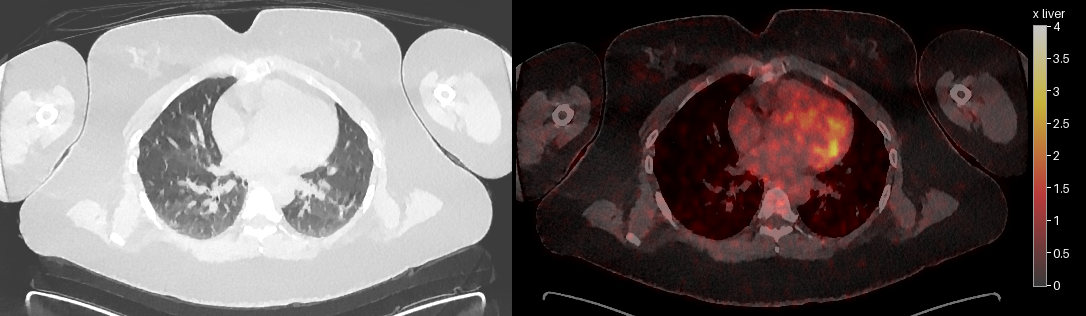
FDG PET/CT, axial slice (lung window); left: CT; right: fused PET/CT.
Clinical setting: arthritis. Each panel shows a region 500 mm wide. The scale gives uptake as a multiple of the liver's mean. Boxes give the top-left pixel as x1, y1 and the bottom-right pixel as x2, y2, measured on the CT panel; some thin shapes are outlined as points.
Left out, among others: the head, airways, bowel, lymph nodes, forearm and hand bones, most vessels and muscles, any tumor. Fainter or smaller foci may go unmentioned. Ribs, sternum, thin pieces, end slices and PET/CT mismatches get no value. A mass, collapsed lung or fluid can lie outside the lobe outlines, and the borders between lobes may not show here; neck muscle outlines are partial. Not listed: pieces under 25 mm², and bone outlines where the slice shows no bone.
The slice passes through the chest.
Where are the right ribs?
At x1=163 y1=79 x2=194 y2=107 and x1=131 y1=130 x2=142 y2=147 and x1=129 y1=156 x2=136 y2=172 and x1=140 y1=191 x2=159 y2=226.
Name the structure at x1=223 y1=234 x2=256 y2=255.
Right deep back muscles, mean uptake 0.3 times the liver's.
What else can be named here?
Left deep back muscles: x1=266 y1=234 x2=297 y2=255; mean uptake 0.2 times the liver's
Left ribs: x1=308 y1=77 x2=339 y2=103 and x1=361 y1=120 x2=374 y2=139 and x1=374 y1=148 x2=380 y2=166 and x1=363 y1=185 x2=373 y2=210
Right middle lobe: x1=136 y1=76 x2=235 y2=169; mean uptake 0.2 times the liver's
Aorta: x1=273 y1=182 x2=294 y2=203 and x1=255 y1=124 x2=261 y2=134; mean uptake 0.8 times the liver's
Right scapula: x1=112 y1=233 x2=122 y2=243
Left humerus: x1=434 y1=83 x2=455 y2=103; mean uptake 0.2 times the liver's
Right atrium: x1=212 y1=105 x2=247 y2=150; mean uptake 0.8 times the liver's
Vertebra: x1=242 y1=189 x2=277 y2=220 and x1=244 y1=227 x2=275 y2=241; mean uptake 0.9 times the liver's
Sternum: x1=233 y1=60 x2=269 y2=82
Left upper lobe: x1=310 y1=104 x2=374 y2=186; mean uptake 0.3 times the liver's
Right ventricle: x1=238 y1=80 x2=311 y2=118; mean uptake 0.9 times the liver's
Left lower lobe: x1=282 y1=173 x2=367 y2=237; mean uptake 0.4 times the liver's
Left atrium: x1=234 y1=142 x2=296 y2=178; mean uptake 0.8 times the liver's
Right humerus: x1=35 y1=103 x2=57 y2=125; mean uptake 0.2 times the liver's
Right lower lobe: x1=138 y1=158 x2=246 y2=240; mean uptake 0.3 times the liver's
Myocardium: outline 312,99 323,102 333,111 337,120 337,138 333,149 322,161 303,167 298,166 297,159 311,156 323,146 328,138 328,120 316,109 306,113 291,127 281,126 277,119; mean uptake 1.7 times the liver's
Left ventricle: x1=272 y1=110 x2=327 y2=158; mean uptake 1.4 times the liver's